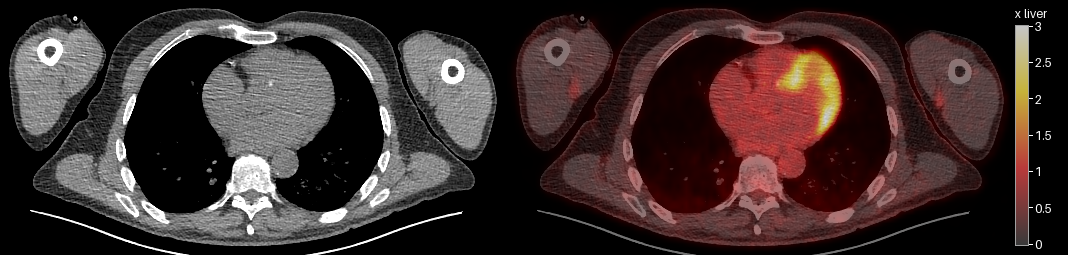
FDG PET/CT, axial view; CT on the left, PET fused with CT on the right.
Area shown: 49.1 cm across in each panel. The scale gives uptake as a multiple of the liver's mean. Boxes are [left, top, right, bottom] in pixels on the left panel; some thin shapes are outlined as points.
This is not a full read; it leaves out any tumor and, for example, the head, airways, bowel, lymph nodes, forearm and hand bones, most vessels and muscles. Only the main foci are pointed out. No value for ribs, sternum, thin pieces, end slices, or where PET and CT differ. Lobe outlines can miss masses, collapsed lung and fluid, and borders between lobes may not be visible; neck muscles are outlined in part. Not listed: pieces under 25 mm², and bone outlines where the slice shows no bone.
Thoracic level.
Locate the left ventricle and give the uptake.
At [265, 64, 324, 132]; mean uptake 1.1 times the liver's.
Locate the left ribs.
At [334, 41, 370, 75] and [380, 106, 390, 134] and [379, 150, 388, 171] and [362, 175, 376, 198] and [270, 186, 276, 198] and [322, 209, 347, 222].
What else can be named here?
Right lower lobe: [124, 118, 232, 213]; mean uptake 0.3 times the liver's
Right ribs: [152, 30, 190, 63] and [123, 95, 134, 121] and [115, 139, 125, 158] and [122, 167, 133, 189] and [208, 184, 233, 210] and [142, 201, 168, 223]
Right ventricle: [240, 47, 298, 85]; mean uptake 1.0 times the liver's
Left lower lobe: [276, 124, 383, 211]; mean uptake 0.3 times the liver's
Vertebrae (parts of three levels): [231, 156, 271, 192] and [234, 195, 244, 200] and [232, 201, 270, 218] and [248, 226, 253, 232]; mean uptake 0.6 times the liver's
Right middle lobe: [129, 35, 249, 133]; mean uptake 0.1 times the liver's
Right humerus: [37, 38, 62, 65]; mean uptake 0.2 times the liver's
Sternum: [238, 28, 276, 44]
Right scapula: [116, 193, 138, 216]
Left deep back muscles: [255, 210, 301, 231]; mean uptake 0.4 times the liver's
Right atrium: [203, 66, 247, 132]; mean uptake 0.8 times the liver's
Left atrium: [234, 113, 299, 149]; mean uptake 0.8 times the liver's
Myocardium: outline 302,55 321,59 335,84 335,100 327,121 307,137 300,137 300,133 319,115 325,97 322,73 311,63 305,63 299,67 287,89 271,89 271,84 286,67; mean uptake 2.4 times the liver's
Aorta: [272, 151, 298, 179] and [246, 89, 260, 105]; mean uptake 0.9 times the liver's
Left humerus: [441, 59, 464, 83]; mean uptake 0.2 times the liver's
Right deep back muscles: [206, 209, 244, 229]; mean uptake 0.3 times the liver's
Left scapula: [371, 189, 388, 205]
Left upper lobe: outline 303,37 323,38 357,63 374,92 381,128 353,123 331,136 316,137 326,127 335,107 335,85 322,60 309,51 287,45 287,42; mean uptake 0.2 times the liver's